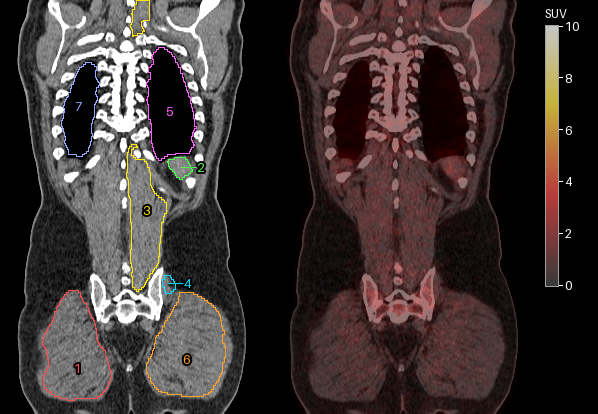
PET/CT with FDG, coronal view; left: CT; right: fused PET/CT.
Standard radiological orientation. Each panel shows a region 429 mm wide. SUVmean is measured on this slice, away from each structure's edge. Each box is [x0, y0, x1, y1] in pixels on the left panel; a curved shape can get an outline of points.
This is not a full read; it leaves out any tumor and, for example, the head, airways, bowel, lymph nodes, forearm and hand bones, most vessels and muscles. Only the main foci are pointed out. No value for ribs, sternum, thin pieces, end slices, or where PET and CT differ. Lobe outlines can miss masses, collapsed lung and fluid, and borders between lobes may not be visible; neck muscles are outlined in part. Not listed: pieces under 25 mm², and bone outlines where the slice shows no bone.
The plane lies in the back part of the trunk.
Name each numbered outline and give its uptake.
1: right gluteus maximus, SUVmean about 0.8
2: spleen
3: left deep back muscles, SUVmean about 1.0
4: left gluteus medius
5: left lower lobe, SUVmean about 0.5
6: left gluteus maximus, SUVmean about 0.8
7: right lower lobe, SUVmean about 0.7
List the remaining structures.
Liver: [71, 161, 73, 166]
Right deep back muscles: [77, 142, 121, 295] and [104, 0, 125, 44]; SUVmean about 1.0
Left ilium: [148, 266, 163, 317]; SUVmean about 1.9
Right ilium: [90, 274, 105, 314]; SUVmean about 1.7
Sacrum and coccyx: [101, 288, 153, 321] and [121, 277, 129, 284] and [127, 365, 131, 370]; SUVmean about 1.7
Left scapula: outline 202,0 218,0 218,3 204,18 197,22 194,28 194,33 200,41 207,66 205,87 201,85 201,77 205,72 205,66 203,60 198,57 200,46 198,39 194,38 191,33 174,29 168,21 169,19 174,26 180,26 181,28 191,26 198,16; SUVmean about 1.3
Right scapula: outline 49,0 53,0 54,2 57,2 59,9 59,14 62,19 62,21 69,26 64,30 61,48 58,52 58,57 56,60 55,68 53,72 51,72 51,69 54,63 54,60 56,59 57,52 59,50 62,38 62,28 57,19 49,12 49,7 48,6 and [75, 17, 85, 27]; SUVmean about 1.4
Vertebrae (parts of 14 levels): [127, 0, 133, 6] and [126, 17, 130, 21] and [143, 22, 146, 27] and [123, 28, 130, 36] and [106, 34, 114, 42] and [136, 34, 145, 44] and [120, 41, 133, 51] and [106, 49, 141, 65] and [127, 64, 138, 76] and [107, 66, 121, 78] and [110, 77, 119, 93] and [127, 77, 135, 89] and [108, 92, 119, 113] and [126, 92, 135, 110] and [103, 109, 138, 130] and [104, 133, 113, 141] and [131, 133, 141, 141] and [120, 139, 126, 151] and [134, 150, 140, 158] and [121, 161, 124, 168] and [120, 178, 125, 188] and [121, 197, 126, 207] and [122, 262, 129, 273]; SUVmean about 1.4
Right ribs: [77, 34, 102, 44] and outline 100,47 105,49 104,55 102,53 97,53 96,55 85,55 68,65 68,58 71,56 76,56 77,54 88,54 and [98, 62, 106, 70] and [61, 73, 72, 81] and [100, 77, 108, 85] and [56, 90, 66, 98] and [99, 94, 109, 102] and [53, 107, 61, 117] and [97, 111, 106, 119] and [52, 127, 60, 138] and [94, 129, 103, 138] and [54, 148, 62, 160] and [87, 155, 98, 168] and [64, 172, 75, 181]
Left ribs: [159, 28, 164, 31] and [146, 36, 161, 44] and [171, 45, 186, 55] and [142, 51, 150, 57] and [183, 64, 193, 74] and [140, 64, 147, 72] and [137, 77, 144, 85] and [188, 82, 196, 91] and [135, 94, 142, 102] and [192, 97, 201, 106] and [136, 111, 144, 119] and [195, 112, 203, 123] and [140, 127, 147, 138] and [195, 131, 202, 141] and [143, 150, 152, 158] and [195, 155, 202, 166] and [187, 178, 194, 186] and [160, 187, 163, 190]